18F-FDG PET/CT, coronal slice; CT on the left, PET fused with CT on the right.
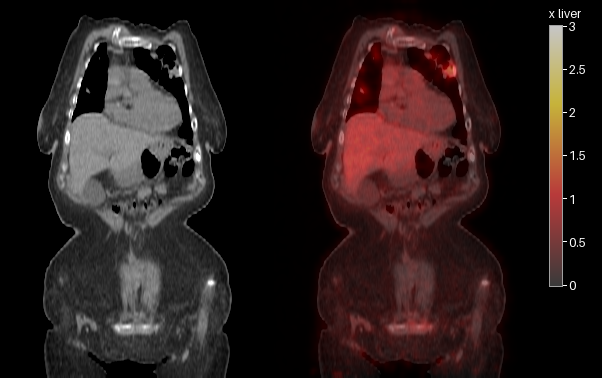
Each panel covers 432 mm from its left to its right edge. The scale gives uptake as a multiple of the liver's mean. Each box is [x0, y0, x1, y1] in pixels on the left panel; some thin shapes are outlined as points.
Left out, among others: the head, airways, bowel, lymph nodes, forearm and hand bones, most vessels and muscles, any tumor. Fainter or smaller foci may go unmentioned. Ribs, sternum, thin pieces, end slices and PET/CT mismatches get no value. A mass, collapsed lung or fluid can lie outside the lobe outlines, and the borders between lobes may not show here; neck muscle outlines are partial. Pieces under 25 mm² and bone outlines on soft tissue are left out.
The plane lies in the front part of the trunk.
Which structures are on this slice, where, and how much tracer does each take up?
The gallbladder is at [82, 181, 104, 202], mean uptake 0.5 times the liver's. The liver is at [70, 112, 160, 193], here 0.9 times the whole liver's mean. Left lower lobe: [179, 128, 190, 136]. Left upper lobe: outline 137,47 138,50 147,50 147,55 155,62 155,68 161,69 162,78 169,78 173,84 175,81 181,81 183,84 191,133 187,133 185,128 182,127 184,119 182,118 182,109 178,97 171,93 170,90 166,90 163,83 158,83 157,80 154,80 144,65 136,65 134,53 and [161, 47, 173, 58]. Stomach, [114, 137, 173, 186], mean uptake 0.5 times the liver's. The myocardium is at [153, 97, 181, 127]. The right atrium is at [105, 87, 119, 118], mean uptake 0.7 times the liver's. Left ventricle: [164, 103, 177, 121]. The right ventricle is at [117, 81, 167, 130], mean uptake 0.6 times the liver's. Aorta: [109, 66, 121, 83]. Pulmonary artery: [131, 72, 145, 80]. Left ilium: [208, 281, 212, 283]. The right pubic bone near the pubic tubercle is at [115, 325, 119, 330]. Sternum at [119, 37, 146, 46]. Right ribs: [95, 44, 98, 49] and [86, 59, 89, 68] and [77, 78, 80, 86] and [73, 97, 76, 105] and [69, 109, 72, 118] and [65, 131, 69, 143]. The left ribs are at [171, 44, 176, 49] and [178, 66, 181, 74] and [185, 84, 186, 93] and [189, 106, 190, 115] and [191, 119, 196, 130] and [195, 147, 199, 158].
Focal uptake in the chest, left of the midline, next to a left rib, at [175, 69, 177, 71]: peak uptake 1.4 times the liver's mean.